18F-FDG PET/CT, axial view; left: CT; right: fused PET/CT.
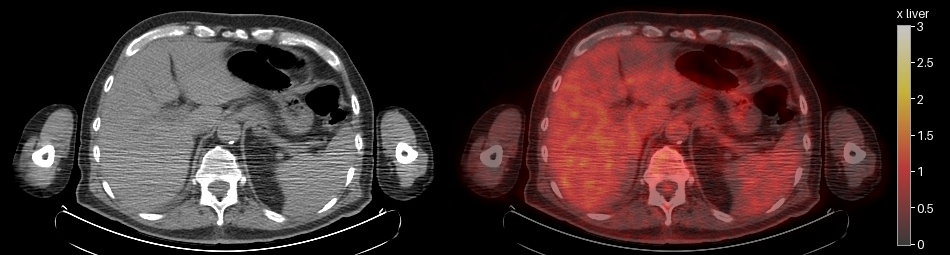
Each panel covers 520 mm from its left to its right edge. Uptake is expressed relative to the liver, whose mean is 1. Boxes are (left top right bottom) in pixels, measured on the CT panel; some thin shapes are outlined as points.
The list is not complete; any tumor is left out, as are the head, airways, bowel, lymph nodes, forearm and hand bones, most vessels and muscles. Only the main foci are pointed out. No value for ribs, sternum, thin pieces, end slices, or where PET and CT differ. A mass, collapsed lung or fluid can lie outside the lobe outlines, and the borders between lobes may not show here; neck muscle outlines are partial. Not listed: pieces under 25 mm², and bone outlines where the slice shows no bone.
Abdominal level.
Liver, (99 39 248 208), here 1.0 times the whole liver's mean. Pancreas: (285 144 304 154). Spleen, (276 127 353 216), mean uptake 0.8 times the liver's. Stomach (226 50 313 132) and (244 108 272 139): mean uptake 0.6 times the liver's. Aorta (217 118 240 141): mean uptake 0.9 times the liver's. Inferior vena cava: (191 119 210 134). Portal and splenic vein at (163 105 188 117). Left deep back muscles (225 204 272 228): mean uptake 0.4 times the liver's. The right deep back muscles are at (167 204 214 226), mean uptake 0.5 times the liver's. Left humerus (396 142 417 163): mean uptake 0.2 times the liver's. Right humerus, (32 145 54 167), mean uptake 0.2 times the liver's. Sternum: (232 31 243 37). Vertebrae (parts of two levels), (196 147 240 203) and outline 210,197 218,202 227,197 235,200 223,209 220,224 217,222 219,217 216,210 212,206 204,204, mean uptake 1.1 times the liver's. Right ribs: (126 44 136 55) and (104 76 112 91) and (94 118 99 130) and (94 146 98 160) and (103 182 112 197) and (139 214 161 219). The left ribs are at (328 55 338 68) and (352 96 358 113) and (355 135 361 150) and (346 168 353 184) and (241 178 244 184) and (320 199 336 212) and (265 211 284 221).